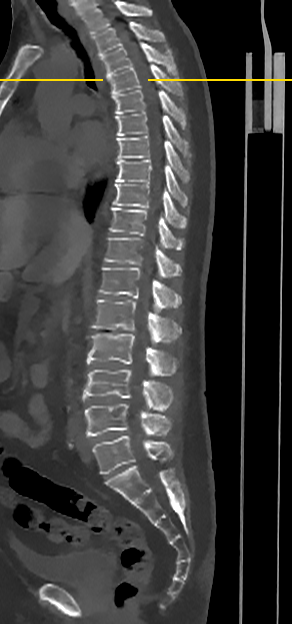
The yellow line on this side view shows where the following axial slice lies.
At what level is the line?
The slice is at T4.
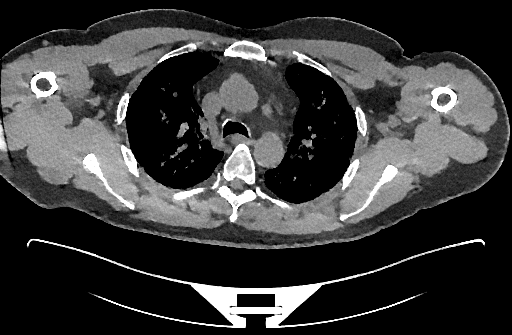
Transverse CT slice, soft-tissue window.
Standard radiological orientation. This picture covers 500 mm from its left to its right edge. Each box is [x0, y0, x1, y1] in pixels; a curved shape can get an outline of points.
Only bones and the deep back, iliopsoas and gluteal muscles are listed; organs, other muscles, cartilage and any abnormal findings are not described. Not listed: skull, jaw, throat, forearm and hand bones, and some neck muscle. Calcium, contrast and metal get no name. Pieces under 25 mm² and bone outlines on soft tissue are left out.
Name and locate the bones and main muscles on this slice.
On this slice:
T4: [221, 145, 255, 184] and outline 219,188 238,197 254,194 254,198 242,203 235,210 235,218 232,219 232,207 223,196 219,195
Part of T5: [241, 190, 252, 195] and [221, 187, 229, 192]
Left rib 2: [294, 52, 330, 75]
Left rib 3: [355, 108, 365, 135]
Left rib 4: [341, 160, 357, 188]
Left rib 5: [256, 186, 293, 209]
Right rib 2: [158, 46, 190, 62]
Right rib 3: [117, 94, 128, 124]
Right rib 4: [121, 146, 139, 176]
Right rib 5: outline 220,180 215,187 195,198 173,199 166,194 207,187
Sternum: [224, 40, 266, 60]
Left humerus: [431, 87, 456, 112]
Right humerus: [29, 71, 56, 97]
Left scapula: outline 388,165 392,165 397,170 392,180 385,183 375,193 363,210 349,218 342,219 341,217 345,214 355,213 365,206
Right scapula: outline 89,154 95,157 109,189 116,196 129,202 132,207 126,206 116,198 97,176 87,170 84,166 84,159
Left paraspinal muscles: [240, 202, 276, 225]
Right paraspinal muscles: [194, 196, 230, 219]